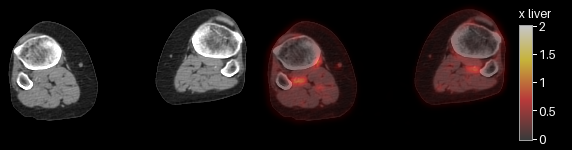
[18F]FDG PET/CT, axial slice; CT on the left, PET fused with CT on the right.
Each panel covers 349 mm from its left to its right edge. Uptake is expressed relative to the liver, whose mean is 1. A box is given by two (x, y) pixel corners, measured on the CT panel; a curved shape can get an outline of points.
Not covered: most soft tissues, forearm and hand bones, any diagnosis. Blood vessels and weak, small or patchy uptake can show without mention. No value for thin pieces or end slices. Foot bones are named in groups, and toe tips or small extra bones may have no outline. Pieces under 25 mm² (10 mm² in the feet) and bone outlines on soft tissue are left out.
At or near the knees.
Left fibula (221, 60)-(239, 76): mean uptake 0.1 times the liver's. Right fibula (16, 72)-(32, 89): mean uptake 0.2 times the liver's. Left tibia, (192, 23)-(241, 58), mean uptake 0.1 times the liver's. The right tibia is at (14, 36)-(61, 69), mean uptake 0.1 times the liver's.